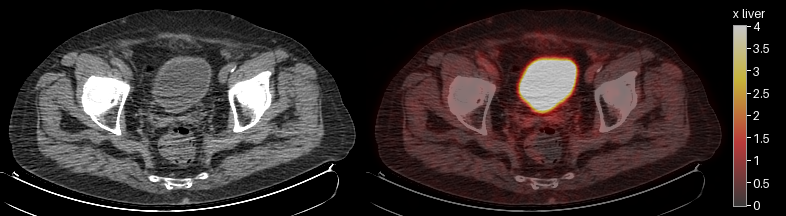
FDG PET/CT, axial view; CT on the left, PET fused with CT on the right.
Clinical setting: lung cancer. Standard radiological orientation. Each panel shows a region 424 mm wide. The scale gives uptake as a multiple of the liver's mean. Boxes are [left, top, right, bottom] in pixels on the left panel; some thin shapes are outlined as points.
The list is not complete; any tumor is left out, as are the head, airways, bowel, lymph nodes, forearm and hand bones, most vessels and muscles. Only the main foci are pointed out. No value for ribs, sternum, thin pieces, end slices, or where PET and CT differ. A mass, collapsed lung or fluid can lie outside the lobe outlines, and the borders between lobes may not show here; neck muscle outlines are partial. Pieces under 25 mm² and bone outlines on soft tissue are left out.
The slice passes through the pelvis.
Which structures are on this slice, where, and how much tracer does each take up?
Urinary bladder [153, 57, 210, 101]: peak above 4 times the liver's mean, the top of the scale. The left external iliac or femoral artery is at [227, 63, 235, 71]. The right external iliac or femoral artery is at [112, 58, 123, 68]. The left external iliac or femoral vein is at [218, 67, 228, 82]. The right external iliac or femoral vein is at [121, 65, 131, 79]. Left gluteus maximus, outline 317,134 315,146 304,155 257,169 227,184 216,185 211,181 224,163 246,151, mean uptake 0.3 times the liver's. Right gluteus maximus, [42, 141, 149, 189], mean uptake 0.3 times the liver's. Left gluteus medius [255, 77, 318, 141]: mean uptake 0.3 times the liver's. Right gluteus medius [38, 89, 72, 140]: mean uptake 0.4 times the liver's. Left gluteus minimus, [259, 72, 290, 127], mean uptake 0.3 times the liver's. Right gluteus minimus outline 65,85 94,126 84,125 66,111 63,106: mean uptake 0.4 times the liver's. Left iliopsoas [231, 53, 279, 80]: mean uptake 0.3 times the liver's. Right iliopsoas [75, 54, 118, 77]: mean uptake 0.4 times the liver's. Left ilium and acetabulum, [229, 72, 270, 131], mean uptake 0.3 times the liver's. Right ilium and acetabulum, [83, 76, 128, 134], mean uptake 0.3 times the liver's. The sacrum is at [164, 178, 192, 188] and [149, 176, 159, 181] and [196, 173, 207, 178]. Right femur: [92, 90, 107, 98].
Increased uptake in or close to the urinary bladder lies at [152, 58, 210, 112]; peak above 4 times the liver's mean, the top of the scale.